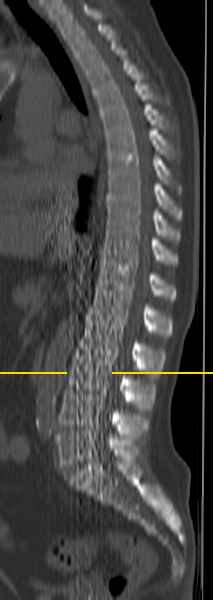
Sagittal CT along the spine; the yellow line, broken over the vertebra, marks the level of the next picture.
The line runs through the body of L3.
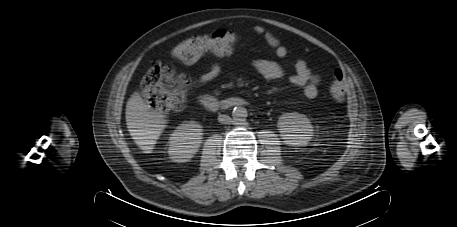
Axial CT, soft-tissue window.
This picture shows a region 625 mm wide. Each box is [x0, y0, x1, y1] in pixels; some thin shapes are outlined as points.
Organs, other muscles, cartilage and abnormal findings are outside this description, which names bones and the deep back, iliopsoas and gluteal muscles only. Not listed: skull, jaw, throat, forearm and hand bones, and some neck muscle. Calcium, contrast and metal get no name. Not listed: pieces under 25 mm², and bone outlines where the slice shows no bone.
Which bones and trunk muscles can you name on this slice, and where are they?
Part of L2 at [238, 183, 244, 193] and [231, 169, 235, 177]. The L3 vertebra is at [218, 128, 273, 179]. The right 12th rib is at [157, 176, 163, 179]. The left deep back muscles are at [247, 171, 293, 197]. Right deep back muscles: [185, 173, 235, 201]. Left psoas at [259, 131, 279, 163]. Right psoas: [201, 135, 221, 168].